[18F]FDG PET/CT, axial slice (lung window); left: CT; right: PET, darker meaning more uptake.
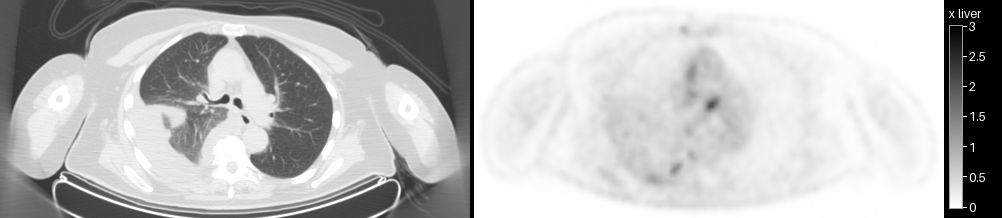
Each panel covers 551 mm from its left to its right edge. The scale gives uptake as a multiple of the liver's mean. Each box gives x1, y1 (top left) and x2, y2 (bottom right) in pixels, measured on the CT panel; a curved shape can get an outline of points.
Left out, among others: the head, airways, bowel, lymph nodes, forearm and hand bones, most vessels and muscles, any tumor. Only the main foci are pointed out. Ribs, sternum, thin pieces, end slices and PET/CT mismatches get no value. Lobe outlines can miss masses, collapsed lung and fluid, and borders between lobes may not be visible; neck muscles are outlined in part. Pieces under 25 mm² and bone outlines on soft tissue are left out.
Chest.
[{"structure": "left lower lobe", "location": "x1=250 y1=137 x2=319 y2=178", "uptake": "mean uptake 0.2 times the liver's"}, {"structure": "left upper lobe", "location": "x1=235 y1=36 x2=333 y2=153", "uptake": "mean uptake 0.2 times the liver's"}, {"structure": "right upper lobe", "location": "x1=141 y1=33 x2=226 y2=101 and outline 187,104 200,106 200,115 208,113 201,125 197,123 197,117 192,122 193,140 188,145 189,117 184,106", "uptake": "mean uptake 0.3 times the liver's"}, {"structure": "aorta", "location": "x1=215 y1=50 x2=244 y2=81 and x1=243 y1=125 x2=267 y2=151", "uptake": "mean uptake 0.7 times the liver's"}, {"structure": "pulmonary artery", "location": "x1=244 y1=78 x2=269 y2=124", "uptake": "mean uptake 0.7 times the liver's"}, {"structure": "left deep back muscles", "location": "x1=235 y1=181 x2=264 y2=193", "uptake": "mean uptake 0.4 times the liver's"}, {"structure": "right deep back muscles", "location": "x1=197 y1=179 x2=227 y2=194", "uptake": "mean uptake 0.5 times the liver's"}, {"structure": "left humerus", "location": "x1=399 y1=95 x2=417 y2=118", "uptake": "mean uptake 0.2 times the liver's"}, {"structure": "right humerus", "location": "x1=49 y1=86 x2=69 y2=109", "uptake": "mean uptake 0.3 times the liver's"}, {"structure": "left scapula", "location": "x1=312 y1=158 x2=342 y2=186"}, {"structure": "right scapula", "location": "outline 125,166 131,168 151,190 146,191 136,184 127,174"}, {"structure": "sternum", "location": "x1=222 y1=24 x2=245 y2=35"}, {"structure": "vertebrae (parts of two levels)", "location": "x1=224 y1=137 x2=243 y2=148 and x1=213 y1=142 x2=260 y2=182 and x1=228 y1=188 x2=232 y2=196"}, {"structure": "right ribs", "location": "x1=160 y1=37 x2=179 y2=51 and x1=134 y1=66 x2=144 y2=81 and x1=125 y1=95 x2=132 y2=108 and x1=125 y1=121 x2=133 y2=138 and x1=135 y1=150 x2=149 y2=172 and x1=212 y1=159 x2=216 y2=165"}, {"structure": "left ribs", "location": "x1=302 y1=56 x2=318 y2=71 and x1=326 y1=83 x2=335 y2=97 and x1=333 y1=112 x2=339 y2=128 and x1=322 y1=141 x2=333 y2=158 and x1=245 y1=158 x2=255 y2=169 and x1=291 y1=170 x2=314 y2=183"}]
A focus of increased uptake lies in the chest, near the midline, next to the pulmonary artery, at x1=232 y1=99 x2=242 y2=109; peak uptake 2.1 times the liver's mean.